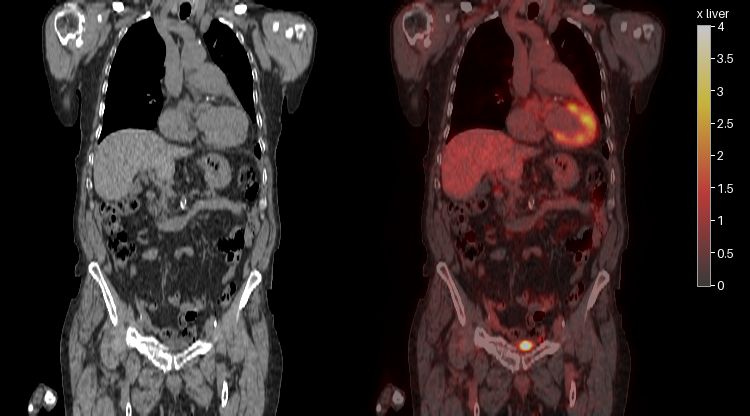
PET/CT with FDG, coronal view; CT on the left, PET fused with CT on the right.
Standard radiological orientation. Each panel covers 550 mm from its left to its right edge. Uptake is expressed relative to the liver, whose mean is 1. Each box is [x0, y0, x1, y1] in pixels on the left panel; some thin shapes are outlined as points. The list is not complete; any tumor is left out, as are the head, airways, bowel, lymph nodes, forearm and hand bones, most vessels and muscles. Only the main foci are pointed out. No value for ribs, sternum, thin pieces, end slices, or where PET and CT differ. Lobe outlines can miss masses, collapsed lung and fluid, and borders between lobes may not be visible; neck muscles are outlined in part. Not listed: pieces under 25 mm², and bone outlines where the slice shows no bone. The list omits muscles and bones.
The plane lies in the middle of the trunk.
[{"structure": "urinary bladder", "location": "[164, 338, 188, 352]", "uptake": "peak over 4 x liver, where the scale ends"}, {"structure": "gallbladder", "location": "[128, 185, 141, 196]"}, {"structure": "liver", "location": "[94, 128, 192, 199]", "uptake": "mean uptake on this slice 1.0 times the whole liver's mean"}, {"structure": "right lower lobe", "location": "outline 121,119 148,119 149,122 155,122 155,124 153,127 117,127 116,130 105,133 104,137 99,140 103,125 108,125 109,122 120,122"}, {"structure": "right middle lobe", "location": "[104, 81, 162, 124]", "uptake": "mean uptake 0.2 times the liver's"}, {"structure": "left upper lobe", "location": "[205, 22, 254, 121]", "uptake": "mean uptake 0.2 times the liver's"}, {"structure": "right upper lobe", "location": "[109, 19, 164, 87]", "uptake": "mean uptake 0.1 times the liver's"}, {"structure": "pancreas", "location": "[155, 191, 171, 218] and [201, 188, 215, 196]", "uptake": "mean uptake 0.6 times the liver's"}, {"structure": "stomach", "location": "[198, 153, 230, 190]", "uptake": "mean uptake 0.7 times the liver's"}, {"structure": "left thyroid lobe", "location": "[191, 0, 198, 15]"}, {"structure": "right thyroid lobe", "location": "[172, 3, 177, 15]"}, {"structure": "myocardium", "location": "outline 224,103 226,106 238,106 239,109 242,109 248,122 247,137 244,143 241,143 240,146 229,146 228,149 222,149 221,146 210,146 209,143 204,143 201,137 201,131 204,131 208,138 212,138 213,141 221,141 222,144 237,140 242,127 240,116 236,112 224,112 223,108 217,108 217,106 223,106", "uptake": "mean uptake 1.3 times the liver's"}, {"structure": "left atrium", "location": "[199, 113, 205, 127] and [186, 103, 193, 108]"}, {"structure": "right atrium", "location": "[160, 109, 190, 140]", "uptake": "mean uptake 0.7 times the liver's"}, {"structure": "left ventricle", "location": "[202, 109, 241, 143]", "uptake": "mean uptake 1.1 times the liver's"}, {"structure": "aorta", "location": "[181, 44, 205, 68]", "uptake": "mean uptake 0.7 times the liver's"}, {"structure": "left external iliac artery", "location": "[211, 316, 216, 327]"}, {"structure": "right external iliac artery", "location": "[138, 316, 141, 321]"}, {"structure": "left external iliac or femoral vein", "location": "[205, 319, 213, 337]"}, {"structure": "right external iliac or femoral vein", "location": "[136, 322, 142, 331]"}, {"structure": "portal and splenic vein", "location": "outline 148,169 152,169 154,177 160,178 161,184 168,185 177,196 169,196 169,194 164,193 157,184 154,184 152,178 148,177 and [188, 188, 198, 196]"}, {"structure": "pulmonary artery", "location": "[187, 66, 224, 93]", "uptake": "mean uptake 0.7 times the liver's"}]
Increased uptake in or close to the urinary bladder lies at [172, 341, 184, 349]; peak over 4 x liver, where the scale ends.